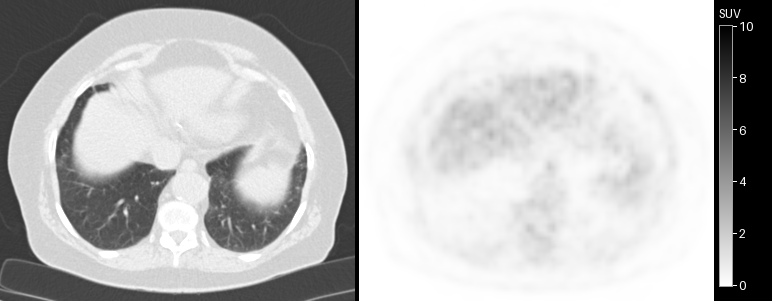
FDG PET/CT, axial slice (lung window); left: CT; right: PET, darker meaning more uptake.
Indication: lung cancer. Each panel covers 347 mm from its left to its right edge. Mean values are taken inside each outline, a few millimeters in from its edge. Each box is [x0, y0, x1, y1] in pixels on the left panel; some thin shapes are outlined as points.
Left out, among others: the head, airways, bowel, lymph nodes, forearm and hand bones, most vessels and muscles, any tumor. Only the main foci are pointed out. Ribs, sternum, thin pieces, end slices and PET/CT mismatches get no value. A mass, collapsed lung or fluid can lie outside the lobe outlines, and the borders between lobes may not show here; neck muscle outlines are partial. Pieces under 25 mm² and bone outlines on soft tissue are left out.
Level of the lung bases and upper abdomen.
| Structure | Location | Uptake |
|---|---|---|
| liver | [75, 94, 159, 171] and [147, 65, 231, 121] | SUVmean about 1.8 |
| left lower lobe | [204, 145, 306, 252] | SUVmean about 0.4 |
| right lower lobe | [55, 102, 174, 250] | SUVmean about 0.4 |
| right middle lobe | [75, 83, 108, 102] | - |
| spleen | [240, 162, 286, 201] | SUVmean about 1.5 |
| right ventricle | [197, 114, 237, 133] | - |
| aorta | [172, 172, 206, 202] | SUVmean about 1.0 |
| inferior vena cava | [150, 139, 180, 168] | SUVmean about 1.0 |
| left deep back muscles | [181, 249, 233, 270] | SUVmean about 0.6 |
| right deep back muscles | [121, 248, 171, 268] | SUVmean about 0.6 |
| vertebrae (parts of two levels) | outline 187,206 193,208 197,217 194,225 196,245 181,244 187,236 186,230 182,228 169,230 166,228 190,225 192,211 and [160, 231, 174, 244] and [161, 243, 194, 265] | - |
| right ribs | [77, 79, 91, 95] and [49, 129, 56, 158] and [57, 203, 76, 235] and [98, 251, 116, 256] | - |
| left ribs | [278, 91, 294, 110] and [306, 143, 313, 167] and [287, 202, 305, 232] and [201, 232, 208, 245] and [240, 254, 260, 259] | - |